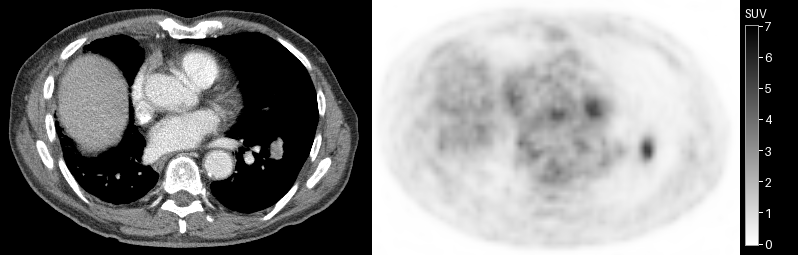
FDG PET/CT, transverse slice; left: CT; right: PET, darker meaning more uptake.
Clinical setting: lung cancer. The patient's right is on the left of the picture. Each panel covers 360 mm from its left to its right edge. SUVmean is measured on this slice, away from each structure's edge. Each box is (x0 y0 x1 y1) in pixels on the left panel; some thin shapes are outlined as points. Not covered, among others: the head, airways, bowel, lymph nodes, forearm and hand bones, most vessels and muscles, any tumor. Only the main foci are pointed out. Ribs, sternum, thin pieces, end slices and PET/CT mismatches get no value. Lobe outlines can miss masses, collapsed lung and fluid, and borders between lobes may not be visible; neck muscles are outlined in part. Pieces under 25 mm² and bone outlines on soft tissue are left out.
Lower chest and upper abdomen.
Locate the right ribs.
At (61 39 84 59) and (44 77 52 98) and (47 115 53 141) and (61 162 87 202).
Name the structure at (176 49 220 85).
Right ventricle, SUVmean 1.8, below the liver.
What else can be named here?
Right deep back muscles: (134 212 177 231); SUVmean 1.0
Sternum: (170 23 205 38)
Vertebrae (parts of two levels): (165 157 200 195) and (162 202 201 216) and (179 220 184 231); SUVmean 2.8
Left atrium: (151 108 220 151); SUVmean 2.5, similar to the liver
Left ribs: (281 40 310 68) and (318 91 324 114) and (310 135 320 161) and (262 186 295 219) and (201 189 205 198)
Liver: (59 55 126 148); SUVmean 2.2
Myocardium: (214 86 243 114); peak SUV 4.9 in this picture
Left deep back muscles: (188 214 232 235); SUVmean 0.9
Right scapula: (37 141 52 168)
Right lower lobe: (56 115 158 204); SUVmean 0.8, well below the liver
Aorta: (145 74 193 108) and (204 151 232 179); SUVmean 2.0, similar to the liver
Left lower lobe: (211 132 314 213); SUVmean 0.5, well below the liver
Left upper lobe: (188 32 318 136); SUVmean 0.4, well below the liver
Right atrium: (131 69 149 119); SUVmean 3.3, above the liver
Left scapula: (307 158 330 187)
Right middle lobe: (87 35 143 85)
There is a focus of increased uptake in the left lung field, in or next to the left lower lobe (peak SUV 5.3 in this picture), at (269 139 280 159).